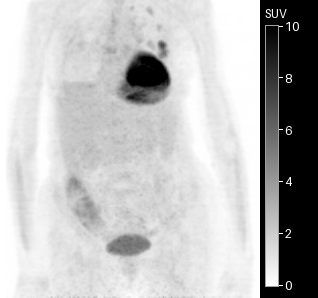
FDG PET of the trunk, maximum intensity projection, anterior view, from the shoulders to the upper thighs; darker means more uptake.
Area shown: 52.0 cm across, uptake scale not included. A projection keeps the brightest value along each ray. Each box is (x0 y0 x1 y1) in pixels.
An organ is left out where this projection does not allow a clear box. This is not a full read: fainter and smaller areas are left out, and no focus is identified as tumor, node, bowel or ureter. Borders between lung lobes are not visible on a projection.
[{"structure": "heart", "location": "(94 37 172 107)", "uptake": "peak over SUV 10, where the scale ends"}, {"structure": "spleen", "location": "(132 96 176 161)", "uptake": "projected value about SUV 1.9"}, {"structure": "urinary bladder", "location": "(105 231 152 258)", "uptake": "peak SUV 6.0 in this picture"}]
There is a focus of increased uptake in the chest, left of the midline (peak SUV 7.2 in this picture), at (156 39 168 59). Focal uptake in the chest, right of the midline, at (86 83 95 88): peak SUV 3.4 in this picture. There is a focus of increased uptake in the chest, near the midline (peak SUV 3.2 in this picture), at (110 13 116 28). There is a focus of increased uptake in the left lung field, in or next to the left upper lobe (peak SUV 3.1 in this picture), at (146 8 152 15). A focus of increased uptake lies in the chest, left of the midline, at (147 40 154 49); peak SUV 3.1 in this picture.
Further areas of uptake project over the abdomen or pelvis at (70 177 79 188) and (85 202 92 208); brightest of these: peak SUV 4.8 in this picture.